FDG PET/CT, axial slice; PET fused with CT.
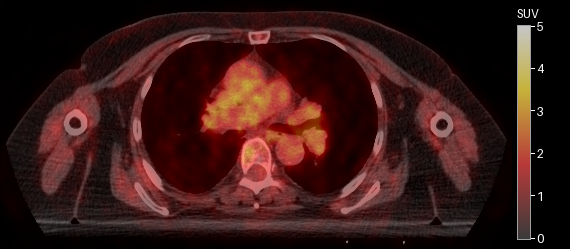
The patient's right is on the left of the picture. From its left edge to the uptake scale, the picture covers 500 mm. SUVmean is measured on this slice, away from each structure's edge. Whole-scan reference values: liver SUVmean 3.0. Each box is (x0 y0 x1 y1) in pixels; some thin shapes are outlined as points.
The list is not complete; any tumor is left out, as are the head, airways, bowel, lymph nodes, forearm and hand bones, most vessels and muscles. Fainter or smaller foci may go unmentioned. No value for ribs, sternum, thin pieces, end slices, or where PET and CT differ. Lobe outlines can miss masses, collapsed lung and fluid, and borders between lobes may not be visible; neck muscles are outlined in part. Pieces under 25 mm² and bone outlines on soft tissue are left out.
Thoracic level.
Anatomy and uptake:
Left lower lobe: (286 141 365 191); SUVmean 0.6, well below the liver
Right lower lobe: (163 136 243 192); SUVmean 0.7, well below the liver
Left upper lobe: (257 39 376 157); SUVmean 0.5, well below the liver
Right upper lobe: (141 43 251 174); SUVmean 0.5, well below the liver
Aorta: (224 59 265 100) and (275 135 303 165); SUVmean 2.3, below the liver
Pulmonary artery: (218 79 297 125) and (314 133 323 146); SUVmean 2.3, below the liver
Left deep back muscles: (261 189 291 206); SUVmean 1.0
Right deep back muscles: (221 187 251 206); SUVmean 1.0
Left humerus: (431 111 452 136); SUVmean 0.6
Right humerus: (64 109 86 135); SUVmean 0.8
Left scapula: (342 181 379 213)
Right scapula: (135 183 167 214)
Sternum: (248 31 269 43)
Vertebra: (240 138 285 192); SUVmean 2.1
Right ribs: (180 36 205 46) and (141 76 151 98) and (134 119 140 142) and (144 161 163 191)
Left ribs: (314 35 345 51) and (372 84 380 106) and (374 132 382 155) and (340 173 364 197)